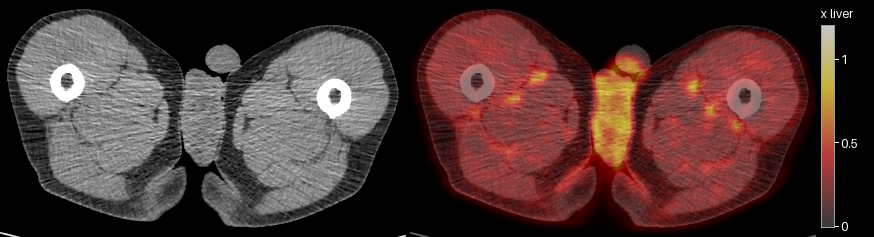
18F-FDG PET/CT, transverse slice; left: CT; right: fused PET/CT.
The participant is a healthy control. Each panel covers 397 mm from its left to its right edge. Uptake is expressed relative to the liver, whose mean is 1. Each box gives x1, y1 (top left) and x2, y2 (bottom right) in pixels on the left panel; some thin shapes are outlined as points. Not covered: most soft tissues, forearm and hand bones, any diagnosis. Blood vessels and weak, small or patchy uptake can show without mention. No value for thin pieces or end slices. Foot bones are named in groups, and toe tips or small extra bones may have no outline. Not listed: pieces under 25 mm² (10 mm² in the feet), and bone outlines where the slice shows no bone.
The slice passes through the thighs.
Left gluteus maximus outline 334,145 340,145 343,160 337,175 326,187 300,203 289,206 271,203 274,194 309,179: mean uptake 0.2 times the liver's. Right gluteus maximus, x1=51 y1=125 x2=123 y2=195, mean uptake 0.3 times the liver's. The left femur is at x1=317 y1=78 x2=351 y2=117, mean uptake 0.1 times the liver's. Right femur x1=50 y1=64 x2=84 y2=101: mean uptake 0.1 times the liver's.